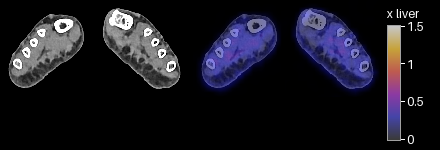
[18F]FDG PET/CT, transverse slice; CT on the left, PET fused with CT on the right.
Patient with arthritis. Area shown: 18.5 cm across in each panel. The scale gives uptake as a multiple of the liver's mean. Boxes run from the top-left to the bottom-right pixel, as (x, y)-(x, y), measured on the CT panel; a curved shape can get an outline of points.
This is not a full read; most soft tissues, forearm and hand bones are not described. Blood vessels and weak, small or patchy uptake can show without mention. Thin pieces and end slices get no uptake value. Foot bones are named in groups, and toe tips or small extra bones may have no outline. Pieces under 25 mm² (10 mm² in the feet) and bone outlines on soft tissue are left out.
Ankle or foot level.
| Structure | Location | Uptake |
|---|---|---|
| left metatarsal bones | (110, 11)-(133, 31) and (166, 60)-(176, 71) and (143, 28)-(152, 36) and (159, 47)-(165, 57) and (151, 38)-(159, 46) | mean uptake 0.1 times the liver's |
| right metatarsal bones | (54, 18)-(72, 33) and (22, 29)-(46, 57) and (13, 58)-(21, 70) | mean uptake 0.1 times the liver's |